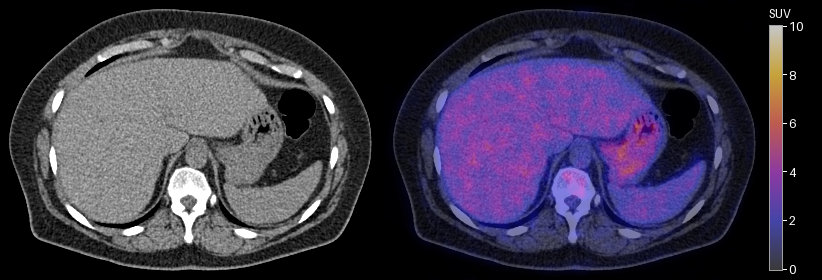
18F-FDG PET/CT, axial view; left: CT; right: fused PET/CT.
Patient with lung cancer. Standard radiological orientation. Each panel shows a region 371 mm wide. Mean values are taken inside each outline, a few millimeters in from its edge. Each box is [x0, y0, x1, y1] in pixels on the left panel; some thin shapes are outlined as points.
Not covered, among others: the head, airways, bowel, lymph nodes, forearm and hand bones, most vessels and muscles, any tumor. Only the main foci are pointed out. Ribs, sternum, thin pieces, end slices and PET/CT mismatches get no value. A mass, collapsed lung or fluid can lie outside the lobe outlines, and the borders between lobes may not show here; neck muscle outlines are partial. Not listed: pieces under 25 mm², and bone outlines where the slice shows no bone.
The slice passes through the abdomen.
[{"structure": "liver", "location": "[54, 59, 267, 222]", "uptake": "SUVmean 3.2"}, {"structure": "left lower lobe", "location": "[222, 206, 242, 224]"}, {"structure": "right lower lobe", "location": "[117, 208, 154, 227]"}, {"structure": "right middle lobe", "location": "[91, 57, 116, 71]"}, {"structure": "spleen", "location": "[223, 162, 322, 222]", "uptake": "SUVmean 2.5"}, {"structure": "stomach", "location": "[215, 105, 284, 184]", "uptake": "SUVmean 3.8"}, {"structure": "aorta", "location": "[185, 146, 207, 167]", "uptake": "SUVmean 2.0"}, {"structure": "inferior vena cava", "location": "[162, 145, 173, 154]"}, {"structure": "left deep back muscles", "location": "[194, 219, 242, 253]", "uptake": "SUVmean 0.9"}, {"structure": "right deep back muscles", "location": "[129, 217, 184, 248]", "uptake": "SUVmean 0.9"}, {"structure": "vertebrae (parts of two levels)", "location": "[168, 168, 210, 208] and outline 174,209 181,209 188,216 197,209 202,209 201,215 195,216 191,222 190,239 185,238 185,222 181,216 175,213", "uptake": "SUVmean 3.2"}, {"structure": "right ribs", "location": "[98, 55, 105, 61] and [52, 92, 62, 111] and [51, 148, 56, 174] and [68, 206, 94, 228] and [125, 226, 143, 235]"}, {"structure": "left ribs", "location": "[294, 71, 301, 76] and [323, 97, 333, 113] and [331, 148, 336, 168] and [210, 196, 214, 203] and [299, 202, 319, 222] and [235, 229, 254, 237]"}]